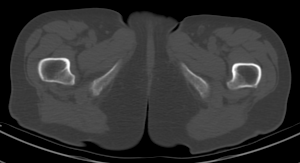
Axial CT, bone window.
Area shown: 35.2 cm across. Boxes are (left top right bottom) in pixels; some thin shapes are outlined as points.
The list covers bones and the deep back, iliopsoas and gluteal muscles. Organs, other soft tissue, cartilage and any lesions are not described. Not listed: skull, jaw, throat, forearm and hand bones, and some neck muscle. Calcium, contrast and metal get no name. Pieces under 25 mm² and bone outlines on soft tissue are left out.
Pelvic level.
The left inferior pubic (ischiopubic) ramus and ischium are at outline 181,63 206,82 208,92 205,97 202,97 186,78 182,72. Right inferior pubic (ischiopubic) ramus and ischium at outline 118,62 119,67 113,78 98,94 93,95 90,91 90,84. The left femur is at (227 62 261 89). The right femur is at (37 57 74 84). Left gluteus maximus: (189 100 249 138). The right gluteus maximus is at (38 94 105 131).